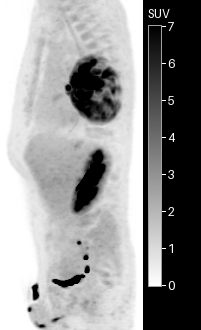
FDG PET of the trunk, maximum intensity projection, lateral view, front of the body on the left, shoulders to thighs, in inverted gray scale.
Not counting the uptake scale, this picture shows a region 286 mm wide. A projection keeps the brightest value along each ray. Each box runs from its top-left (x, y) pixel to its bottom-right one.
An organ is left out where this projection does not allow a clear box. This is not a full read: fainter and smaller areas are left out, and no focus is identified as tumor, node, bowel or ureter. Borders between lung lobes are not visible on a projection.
Liver (19, 132) to (104, 226): projected value about SUV 2.2. Urinary bladder, (48, 271) to (85, 291), peak over SUV 7, where the scale ends. Kidney region, (66, 155) to (110, 219), peak over SUV 7, where the scale ends.
An area of increased uptake lies at the level of the chest, covering (64, 53) to (121, 125); peak over SUV 7, where the scale ends. A focus of increased uptake lies at the level of the region below the hip bones, at (37, 323) to (46, 327); peak over SUV 7, where the scale ends.
Further areas of uptake project over the abdomen or pelvis at (31, 283) to (40, 301), (83, 264) to (89, 274) and (82, 253) to (88, 260); brightest of these: peak over SUV 7, where the scale ends.